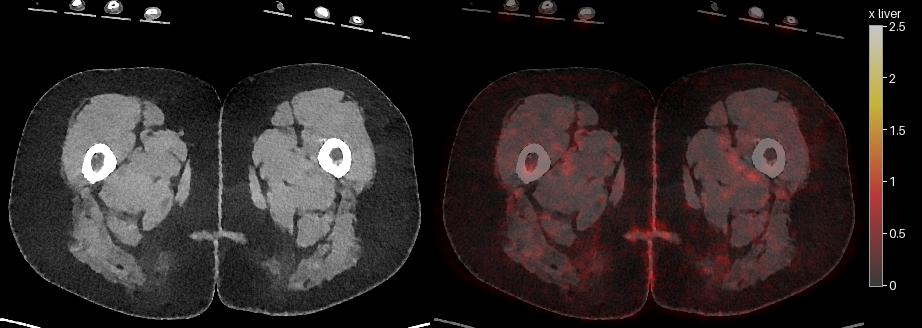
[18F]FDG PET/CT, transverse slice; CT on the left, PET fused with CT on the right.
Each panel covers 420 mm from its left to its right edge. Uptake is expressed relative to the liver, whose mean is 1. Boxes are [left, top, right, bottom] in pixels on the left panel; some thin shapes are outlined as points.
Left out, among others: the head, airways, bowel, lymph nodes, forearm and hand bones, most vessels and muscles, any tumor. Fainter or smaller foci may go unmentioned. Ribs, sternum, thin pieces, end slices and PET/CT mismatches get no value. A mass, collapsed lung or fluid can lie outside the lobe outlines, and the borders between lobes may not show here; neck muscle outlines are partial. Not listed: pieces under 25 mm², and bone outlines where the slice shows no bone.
Level of the upper thighs, below the pelvic bones.
Left gluteus maximus, [294, 212, 353, 285], about 0.2 x liver. The right gluteus maximus is at [74, 205, 141, 284], about 0.2 x liver. Left femur, [318, 136, 351, 176], about 0.2 x liver. Right femur, [81, 142, 116, 183], about 0.2 x liver.